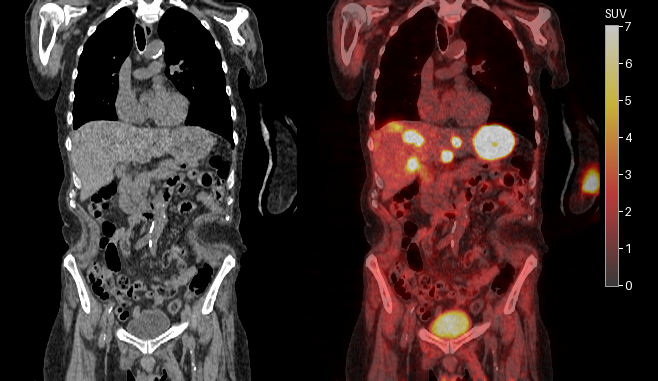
[18F]FDG PET/CT, coronal view; CT on the left, PET fused with CT on the right.
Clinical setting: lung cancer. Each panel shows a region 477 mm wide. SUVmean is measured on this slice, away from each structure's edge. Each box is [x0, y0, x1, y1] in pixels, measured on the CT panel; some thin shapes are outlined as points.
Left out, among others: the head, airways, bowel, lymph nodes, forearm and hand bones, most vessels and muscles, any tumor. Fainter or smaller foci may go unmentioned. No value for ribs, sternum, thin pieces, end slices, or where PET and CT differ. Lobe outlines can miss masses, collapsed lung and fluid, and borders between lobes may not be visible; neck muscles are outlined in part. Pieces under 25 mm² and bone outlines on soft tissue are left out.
The plane lies in the middle of the trunk.
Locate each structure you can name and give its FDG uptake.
[{"structure": "urinary bladder", "location": "[127, 310, 169, 339]", "uptake": "peak SUV 6.9 in this picture"}, {"structure": "gallbladder", "location": "[116, 167, 124, 172]"}, {"structure": "liver", "location": "[72, 120, 213, 200]", "uptake": "SUVmean 4.8 away from the foci"}, {"structure": "left lower lobe", "location": "[186, 107, 232, 145]", "uptake": "SUVmean 0.2"}, {"structure": "right middle lobe", "location": "[73, 86, 116, 129]", "uptake": "SUVmean 0.4"}, {"structure": "left upper lobe", "location": "[158, 8, 229, 121]", "uptake": "SUVmean 0.3"}, {"structure": "right upper lobe", "location": "[74, 8, 132, 97]", "uptake": "SUVmean 0.3"}, {"structure": "pancreas", "location": "outline 157,167 166,167 173,171 173,174 160,179 151,179 142,191 142,204 135,204 129,190 135,176 140,173 154,171", "uptake": "SUVmean 1.8"}, {"structure": "stomach", "location": "outline 205,146 207,146 208,148 207,153 203,157 200,157 199,159 197,159 196,160 196,164 194,166 191,166 190,168 186,168 185,170 171,170 170,168 167,168 166,166 159,166 160,161 166,160 167,158 178,158 179,160 196,160 197,158 199,158 202,155 202,150 204,149", "uptake": "SUVmean 1.5; within 1 cm of its outline or inside it: peak above SUV 7, the top of the scale"}, {"structure": "myocardium", "location": "outline 169,92 180,92 187,98 189,101 189,113 185,121 179,125 162,127 152,121 148,111 162,122 175,122 183,113 181,99 169,95", "uptake": "SUVmean 0.9"}, {"structure": "left atrium", "location": "[153, 84, 166, 102]", "uptake": "SUVmean 1.5"}, {"structure": "right atrium", "location": "[115, 90, 145, 123]", "uptake": "SUVmean 1.5"}, {"structure": "left ventricle", "location": "[149, 94, 182, 121]", "uptake": "SUVmean 1.4"}, {"structure": "aorta", "location": "[149, 208, 164, 237] and [143, 41, 162, 57] and [140, 94, 147, 100]", "uptake": "SUVmean 1.5"}, {"structure": "left common iliac artery", "location": "[149, 238, 156, 254]"}, {"structure": "left femoral artery", "location": "[190, 334, 194, 344]"}, {"structure": "left external iliac or femoral artery", "location": "[185, 304, 187, 309]"}, {"structure": "right external iliac or femoral artery", "location": "outline 108,304 112,304 112,307 111,308 111,309 110,309 109,310 109,312 108,312 107,313 107,314 105,317 105,320 104,321 105,324 104,324 103,325 103,326 104,327 104,333 105,334 105,335 104,336 104,341 102,343 102,344 98,344 98,338 99,337 99,334 100,334 101,333 101,330 102,329 102,328 103,327 103,325 104,324 104,321 103,320 103,319 104,318 104,315 105,314 105,310 106,309 106,308 108,305"}, {"structure": "right common iliac artery", "location": "[136, 236, 151, 249]"}, {"structure": "left femoral vein", "location": "[182, 332, 189, 344]"}, {"structure": "left external iliac or femoral vein", "location": "[181, 310, 185, 322]"}, {"structure": "right external iliac or femoral vein", "location": "[106, 313, 112, 339]"}, {"structure": "portal and splenic vein", "location": "[124, 160, 129, 164]"}, {"structure": "pulmonary artery", "location": "[133, 62, 161, 78]", "uptake": "SUVmean 1.3"}, {"structure": "left gluteus minimus", "location": "[216, 282, 227, 309]", "uptake": "SUVmean 1.8"}, {"structure": "right gluteus minimus", "location": "[69, 276, 76, 301]"}, {"structure": "left iliopsoas", "location": "[186, 285, 212, 342] and [213, 278, 215, 282]", "uptake": "SUVmean 1.8"}, {"structure": "right iliopsoas", "location": "[80, 289, 104, 337]", "uptake": "SUVmean 1.9"}, {"structure": "left ilium", "location": "outline 228,255 231,255 234,259 234,266 229,268 218,285 210,311 202,312 205,298 216,281 216,276", "uptake": "SUVmean 2.0"}, {"structure": "left pubic bone", "location": "outline 180,325 185,326 179,333 166,341 160,342 152,352 148,352 148,340 153,340 169,328 179,327", "uptake": "SUVmean 2.4"}, {"structure": "right ilium", "location": "outline 66,255 73,257 79,279 88,300 88,311 84,311 80,303 75,280 68,268 63,264", "uptake": "SUVmean 2.1"}, {"structure": "right pubic bone", "location": "[118, 328, 145, 352]", "uptake": "SUVmean 2.5"}, {"structure": "right humerus", "location": "[39, 2, 64, 65]", "uptake": "SUVmean 1.0"}, {"structure": "left scapula", "location": "outline 238,8 245,9 247,13 246,18 237,28 237,33 243,39 241,46 235,44 229,30 213,18 217,17 223,21 231,21", "uptake": "SUVmean 1.2"}, {"structure": "right scapula", "location": "[63, 4, 84, 23]", "uptake": "SUVmean 1.4"}, {"structure": "vertebrae (parts of two levels)", "location": "[138, 0, 161, 14] and [143, 15, 156, 22]", "uptake": "SUVmean 1.6"}, {"structure": "right ribs", "location": "outline 121,0 129,0 131,3 127,3 123,7 117,8 111,16 108,16 106,18 108,11 118,6 and [87, 28, 95, 35] and [78, 47, 82, 55] and [72, 69, 76, 78] and [69, 92, 73, 102] and [68, 113, 71, 123] and [66, 137, 70, 149] and [73, 173, 78, 185] and [70, 201, 72, 205]"}, {"structure": "left ribs", "location": "[169, 0, 187, 8] and [202, 21, 208, 29] and [215, 41, 220, 48] and [221, 62, 226, 72] and [226, 86, 229, 95] and [230, 107, 234, 119] and [233, 131, 236, 144] and [227, 171, 232, 187] and [229, 199, 231, 204]"}]
There is a focus of increased uptake in the liver (peak above SUV 7, the top of the scale), at [139, 150, 150, 162]. There is a focus of increased uptake in the liver (peak above SUV 7, the top of the scale), at [149, 137, 158, 147]. A focus of increased uptake lies in the liver, at [100, 130, 121, 145]; peak above SUV 7, the top of the scale. Focal uptake in the liver, at [104, 158, 118, 172]: peak above SUV 7, the top of the scale. A focus of increased uptake lies at the level of the abdomen, 22 cm left of the midline, at [280, 169, 297, 192]; peak above SUV 7, the top of the scale. A focus of increased uptake lies in the liver, at [88, 124, 99, 130]; peak SUV 5.1 in this picture.